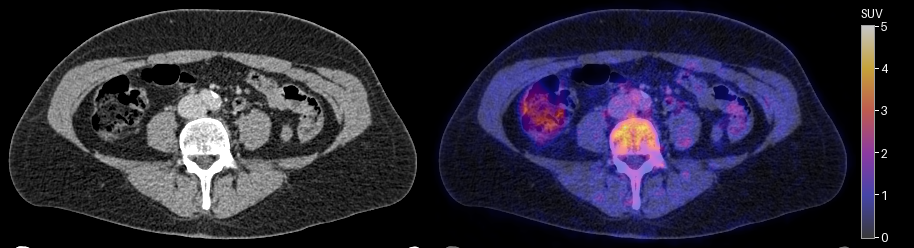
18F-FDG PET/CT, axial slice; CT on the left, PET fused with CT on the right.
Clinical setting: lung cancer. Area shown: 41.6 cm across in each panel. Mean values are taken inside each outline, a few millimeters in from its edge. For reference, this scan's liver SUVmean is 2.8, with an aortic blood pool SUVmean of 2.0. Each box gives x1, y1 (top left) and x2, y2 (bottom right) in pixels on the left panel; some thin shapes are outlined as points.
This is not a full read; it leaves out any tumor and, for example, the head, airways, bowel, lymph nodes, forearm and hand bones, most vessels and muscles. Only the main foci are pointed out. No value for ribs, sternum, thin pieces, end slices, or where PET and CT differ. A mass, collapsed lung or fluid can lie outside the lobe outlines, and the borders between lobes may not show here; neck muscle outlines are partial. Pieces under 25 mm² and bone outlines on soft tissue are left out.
Abdomen.
Left common iliac artery: x1=212 y1=96 x2=220 y2=109. Right common iliac artery: x1=199 y1=89 x2=214 y2=102. The inferior vena cava is at x1=178 y1=95 x2=206 y2=117, SUVmean 1.5, below the liver. Left deep back muscles x1=213 y1=164 x2=278 y2=216: SUVmean 0.9. Right deep back muscles x1=130 y1=170 x2=200 y2=214: SUVmean 0.9. Left psoas, x1=238 y1=112 x2=269 y2=148, SUVmean 1.1. Right psoas x1=148 y1=110 x2=175 y2=151: SUVmean 1.0. The vertebra is at x1=179 y1=118 x2=235 y2=208, SUVmean 3.1.